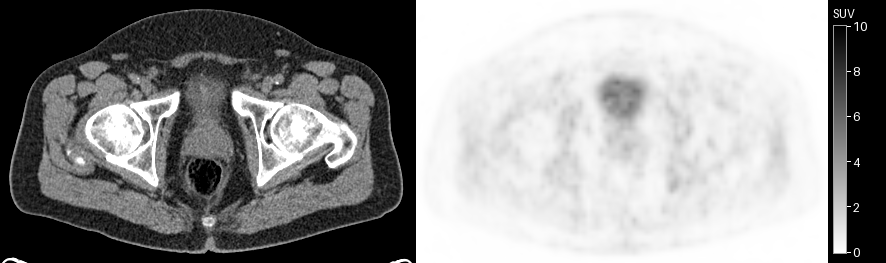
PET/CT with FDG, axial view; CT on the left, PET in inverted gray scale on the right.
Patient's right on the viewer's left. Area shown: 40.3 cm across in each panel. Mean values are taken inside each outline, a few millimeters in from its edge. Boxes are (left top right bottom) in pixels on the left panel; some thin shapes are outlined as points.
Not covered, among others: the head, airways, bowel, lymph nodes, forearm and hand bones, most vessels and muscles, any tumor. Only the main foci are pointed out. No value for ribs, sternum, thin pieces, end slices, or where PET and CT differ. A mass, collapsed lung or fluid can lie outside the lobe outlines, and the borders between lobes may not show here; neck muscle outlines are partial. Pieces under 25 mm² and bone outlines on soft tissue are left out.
Pelvis.
Structures:
Urinary bladder: (186 79 223 122); peak SUV 5.5 in this picture
Left femoral artery: (274 73 284 83)
Right femoral artery: (129 73 139 83)
Left femoral vein: (262 76 273 92)
Right femoral vein: (140 78 151 92)
Left gluteus maximus: (232 161 370 231); SUVmean 0.8
Right gluteus maximus: (43 167 185 232); SUVmean 0.9
Right gluteus medius: (45 118 74 168); SUVmean 1.4
Right gluteus minimus: (68 141 80 157)
Left iliopsoas: (286 75 325 109); SUVmean 0.9
Right iliopsoas: (95 75 127 97); SUVmean 0.7
Left hip bone around the acetabulum: outline 234,90 262,101 281,102 281,106 265,121 262,130 265,141 301,153 301,158 275,172 261,186 257,184 257,136 251,121 238,114 232,106; SUVmean 1.3
Right hip bone around the acetabulum: outline 175,92 179,92 177,108 162,119 157,129 154,147 157,183 154,186 136,172 112,163 108,156 109,153 128,152 144,144 148,138 149,124 131,108 131,104 165,98; SUVmean 1.4
Coccyx or lowest sacrum: (203 218 214 226)
Left femur: (271 103 356 167); SUVmean 0.7
Right femur: (84 104 143 156) and (75 157 84 165); SUVmean 0.7